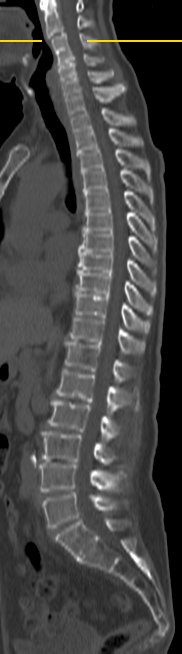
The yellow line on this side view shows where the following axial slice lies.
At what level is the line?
Level: C3.
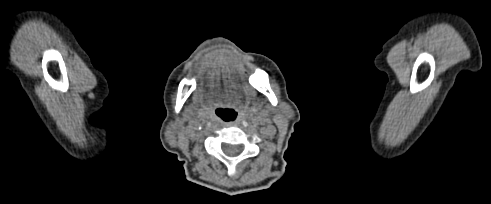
Transverse CT slice, soft-tissue window.
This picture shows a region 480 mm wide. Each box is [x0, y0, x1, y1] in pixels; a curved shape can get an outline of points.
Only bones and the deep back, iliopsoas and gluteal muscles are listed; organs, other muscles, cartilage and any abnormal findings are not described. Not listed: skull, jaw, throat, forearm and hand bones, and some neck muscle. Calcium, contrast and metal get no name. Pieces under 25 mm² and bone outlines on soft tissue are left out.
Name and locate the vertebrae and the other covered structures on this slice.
The C3 vertebra is at [204, 127, 260, 168]. The part of C4 is at [221, 157, 233, 174]. The left humerus is at [410, 52, 434, 93]. The right humerus is at [42, 49, 68, 92].